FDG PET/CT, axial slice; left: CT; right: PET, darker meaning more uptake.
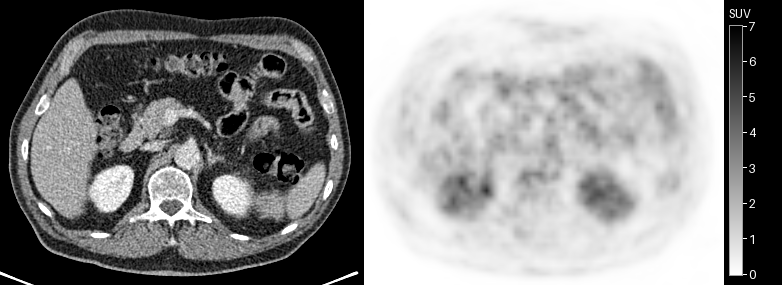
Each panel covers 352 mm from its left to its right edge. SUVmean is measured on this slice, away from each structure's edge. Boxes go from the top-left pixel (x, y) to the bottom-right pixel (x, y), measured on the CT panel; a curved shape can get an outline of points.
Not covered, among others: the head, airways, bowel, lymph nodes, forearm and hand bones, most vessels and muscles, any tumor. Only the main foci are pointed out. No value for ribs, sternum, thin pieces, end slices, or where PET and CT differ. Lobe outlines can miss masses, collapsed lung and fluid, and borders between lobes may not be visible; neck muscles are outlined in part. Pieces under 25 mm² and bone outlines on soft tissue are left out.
Abdomen.
Left adrenal gland: (206, 151) to (224, 165). Left kidney, (213, 175) to (252, 216), SUVmean 3.9. The right kidney is at (88, 165) to (133, 211), SUVmean 3.3. The liver is at (31, 78) to (96, 217). The pancreas is at (137, 97) to (179, 137), SUVmean 1.8. Spleen: (257, 163) to (325, 217). Aorta, (174, 143) to (199, 168), SUVmean 2.2. The inferior vena cava is at (143, 141) to (162, 150). The portal and splenic vein is at (165, 109) to (196, 124). Left deep back muscles (177, 223) to (245, 257): SUVmean 0.7. Right deep back muscles, (102, 225) to (165, 254), SUVmean 0.9. Vertebra, (139, 168) to (210, 225), SUVmean 2.1. Right ribs: (36, 95) to (48, 113) and (22, 140) to (27, 157) and (39, 203) to (50, 214) and (91, 234) to (107, 236). Left ribs at (323, 103) to (333, 111) and (331, 135) to (336, 148) and (323, 180) to (332, 197) and (283, 225) to (296, 233) and (231, 234) to (247, 239).
On PET there is increased uptake at (218, 180) to (242, 202), in or next to the left kidney (peak SUV 4.8 in this picture). On PET there is increased uptake at (87, 197) to (91, 206), (93, 177) to (105, 191) and (117, 184) to (125, 195), in or next to the right kidney (highest among them: peak SUV 5.7 in this picture).